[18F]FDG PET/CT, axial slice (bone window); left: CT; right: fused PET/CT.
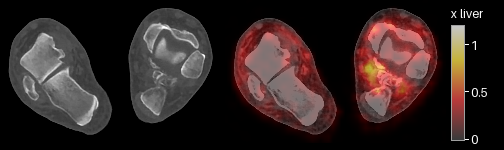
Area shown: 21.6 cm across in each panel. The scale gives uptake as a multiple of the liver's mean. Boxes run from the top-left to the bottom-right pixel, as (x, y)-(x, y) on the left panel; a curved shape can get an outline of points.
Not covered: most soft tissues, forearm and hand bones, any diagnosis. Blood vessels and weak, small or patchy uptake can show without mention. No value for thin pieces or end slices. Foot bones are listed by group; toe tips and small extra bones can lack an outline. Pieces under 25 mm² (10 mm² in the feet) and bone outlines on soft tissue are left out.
The slice passes through the ankles or feet.
| Structure | Location | Uptake |
|---|---|---|
| left fibula | (180, 49)-(205, 77) | mean uptake 0.1 times the liver's |
| right fibula | (22, 72)-(39, 99) | mean uptake 0.1 times the liver's |
| left tibia | (145, 21)-(199, 51) | mean uptake 0.3 times the liver's |
| left tarsal bones | (140, 32)-(191, 116) | mean uptake 0.2 times the liver's |
| right tarsal bones | (20, 32)-(98, 125) | mean uptake 0.1 times the liver's |